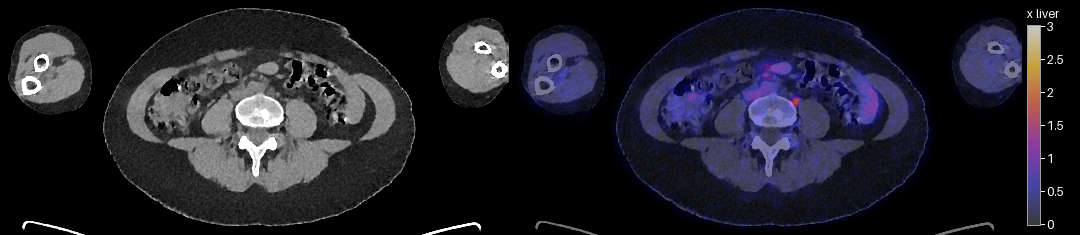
FDG PET/CT, axial slice; CT on the left, PET fused with CT on the right.
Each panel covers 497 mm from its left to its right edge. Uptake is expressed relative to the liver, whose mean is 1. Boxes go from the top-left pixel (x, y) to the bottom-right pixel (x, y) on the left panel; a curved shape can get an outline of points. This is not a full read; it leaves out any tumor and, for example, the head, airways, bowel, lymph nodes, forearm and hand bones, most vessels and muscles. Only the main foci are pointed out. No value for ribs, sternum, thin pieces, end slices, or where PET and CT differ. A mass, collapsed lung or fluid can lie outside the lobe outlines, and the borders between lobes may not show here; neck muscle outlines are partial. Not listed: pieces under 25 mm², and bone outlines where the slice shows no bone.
Abdominal level.
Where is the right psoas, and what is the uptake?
At (203, 98) to (231, 132); mean uptake 0.2 times the liver's.
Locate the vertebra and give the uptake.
At (235, 94) to (283, 127) and outline (241, 137) (245, 137) (256, 148) (270, 139) (275, 140) (275, 150) (267, 150) (260, 158) (257, 176) (252, 173) (253, 162) (249, 152) (238, 147); mean uptake 0.5 times the liver's.
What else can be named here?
Left psoas: (286, 100) to (314, 136); mean uptake 0.2 times the liver's
Right deep back muscles: (192, 146) to (248, 188); mean uptake 0.2 times the liver's
Left deep back muscles: (265, 146) to (324, 188); mean uptake 0.2 times the liver's